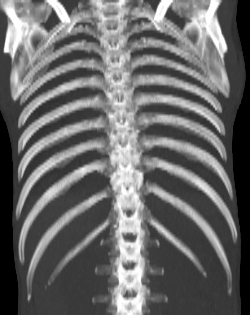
CT, coronal projection of the back half of the rib cage (maximum intensity).
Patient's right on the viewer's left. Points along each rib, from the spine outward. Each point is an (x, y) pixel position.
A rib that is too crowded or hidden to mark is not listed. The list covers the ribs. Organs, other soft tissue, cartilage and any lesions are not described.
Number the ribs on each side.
Right 1st rib: (80, 10)
Left 1st rib: (137, 7)
Right 2nd rib: (61, 24)
Right 3rd rib: (82, 28)
Left 3rd rib: (141, 27)
Right 4th rib: (84, 45) (64, 50)
Left 4th rib: (142, 42) (163, 45) (185, 58)
Right 5th rib: (86, 63) (66, 67) (46, 77)
Left 5th rib: (144, 59) (165, 62) (187, 70)
Right 6th rib: (88, 81) (68, 86) (48, 95)
Left 6th rib: (146, 79) (167, 80) (188, 86)
Right 7th rib: (90, 101) (69, 107) (49, 117)
Left 7th rib: (148, 98) (169, 99) (190, 106)
Right 8th rib: (92, 123) (71, 130) (51, 139)
Left 8th rib: (150, 119) (171, 120) (192, 127)
Right 9th rib: (94, 144) (73, 152) (53, 161)
Left 9th rib: (151, 141) (173, 145) (194, 153)
Right 10th rib: (96, 165) (76, 176) (56, 189)
Left 10th rib: (153, 162) (175, 170) (197, 181)
Right 11th rib: (98, 195) (78, 208) (58, 224)
Left 11th rib: (156, 189) (178, 202) (200, 220)
Right 12th rib: (100, 227) (79, 246) (58, 268)
Left 12th rib: (158, 226) (179, 244) (199, 266)